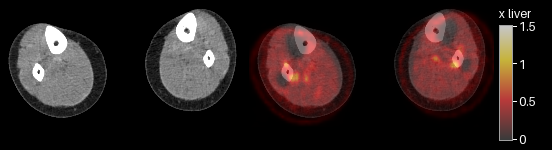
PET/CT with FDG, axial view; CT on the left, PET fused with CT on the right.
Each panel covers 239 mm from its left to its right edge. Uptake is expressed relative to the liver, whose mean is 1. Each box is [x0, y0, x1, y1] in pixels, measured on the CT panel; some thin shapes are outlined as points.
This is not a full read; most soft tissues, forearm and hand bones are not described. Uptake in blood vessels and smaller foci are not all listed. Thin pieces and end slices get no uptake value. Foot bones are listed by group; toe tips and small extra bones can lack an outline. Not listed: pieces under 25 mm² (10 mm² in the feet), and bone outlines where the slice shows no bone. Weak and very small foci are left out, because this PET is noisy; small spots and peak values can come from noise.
Lower legs.
[{"structure": "left fibula", "location": "[203, 50, 213, 67]"}, {"structure": "right fibula", "location": "[32, 64, 43, 80]"}, {"structure": "left tibia", "location": "[176, 13, 196, 42]", "uptake": "about 0.3 x liver"}, {"structure": "right tibia", "location": "[45, 26, 66, 54]", "uptake": "about 0.3 x liver"}]